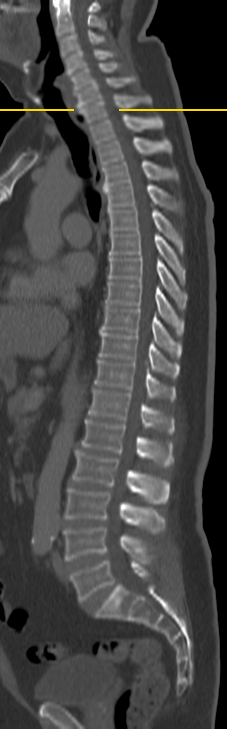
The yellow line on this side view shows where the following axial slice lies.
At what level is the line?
The slice is at C7.
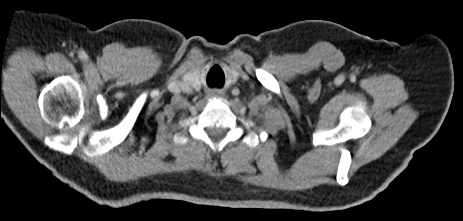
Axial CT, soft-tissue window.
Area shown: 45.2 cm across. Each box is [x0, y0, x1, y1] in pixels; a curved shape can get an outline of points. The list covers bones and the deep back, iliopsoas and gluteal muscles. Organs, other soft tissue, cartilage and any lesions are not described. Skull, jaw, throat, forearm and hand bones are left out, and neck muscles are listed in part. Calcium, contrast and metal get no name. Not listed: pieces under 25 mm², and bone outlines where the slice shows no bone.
C7 vertebra at [180, 101, 242, 151] and [243, 121, 253, 126]. Part of T1 at [243, 133, 257, 146] and [175, 135, 185, 141]. The left 1st rib is at [260, 133, 267, 140]. Left clavicle at [256, 69, 279, 92]. Right clavicle: outline 143,93 145,98 123,139 104,151 87,153 85,147 89,137 87,135 80,141 82,130 95,133 117,126. Left humerus at [346, 100, 369, 120]. Right humerus at [38, 76, 84, 129]. The left scapula is at outline 345,110 369,121 370,125 363,135 345,143 351,160 347,181 341,184 337,181 340,151 335,146 315,144 313,135 319,129 335,128. Right scapula: [46, 128, 83, 153] and [97, 96, 108, 119]. The left deep back muscles (part) are at [221, 144, 250, 172]. Right deep back muscles (part) at [175, 142, 207, 168].